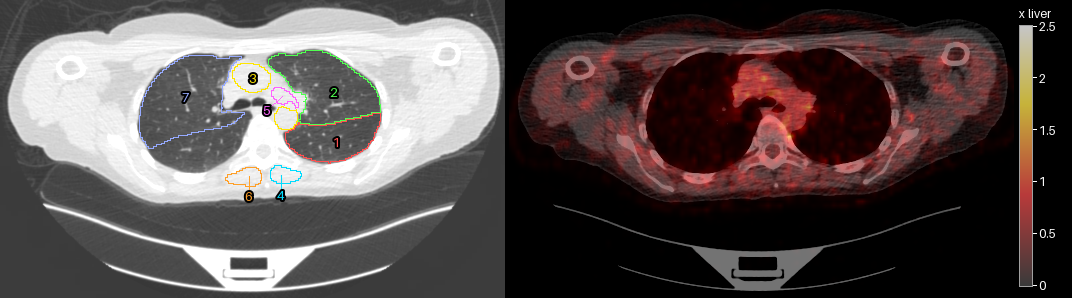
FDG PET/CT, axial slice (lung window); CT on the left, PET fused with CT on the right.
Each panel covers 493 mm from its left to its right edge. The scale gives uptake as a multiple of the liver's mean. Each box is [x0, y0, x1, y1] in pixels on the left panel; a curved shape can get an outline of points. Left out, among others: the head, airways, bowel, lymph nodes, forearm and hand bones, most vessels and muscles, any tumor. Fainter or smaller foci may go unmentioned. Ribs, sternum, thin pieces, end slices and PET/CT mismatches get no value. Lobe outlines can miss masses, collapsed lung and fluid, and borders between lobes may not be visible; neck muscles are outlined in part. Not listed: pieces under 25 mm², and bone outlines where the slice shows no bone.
Chest.
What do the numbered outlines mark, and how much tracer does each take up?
1: left lower lobe, mean uptake 0.2 times the liver's
2: left upper lobe, mean uptake 0.2 times the liver's
3: aorta, mean uptake 0.8 times the liver's
4: left deep back muscles, mean uptake 0.4 times the liver's
5: pulmonary artery
6: right deep back muscles, mean uptake 0.4 times the liver's
7: right upper lobe, mean uptake 0.2 times the liver's
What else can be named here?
Right lower lobe: [149, 112, 250, 172]; mean uptake 0.2 times the liver's
Left humerus: [432, 42, 460, 65]; mean uptake 0.3 times the liver's
Right humerus: [56, 56, 85, 79]; mean uptake 0.3 times the liver's
Left scapula: outline 407,128 407,134 387,150 374,172 356,183 357,179 365,176 375,167 394,132 398,129
Right scapula: outline 109,134 121,138 136,170 151,183 161,186 163,190 154,188 136,173 126,155 109,141
Sternum: [231, 40, 279, 53]
Vertebrae (parts of two levels): [251, 116, 275, 127] and outline 250,125 257,134 270,133 275,128 276,149 293,159 296,167 274,161 266,167 245,164 235,172 230,170 230,165 250,150; mean uptake 0.6 times the liver's
Right ribs: [165, 50, 193, 64] and [134, 90, 143, 110] and [131, 125, 138, 141] and [239, 138, 247, 151] and [142, 151, 156, 169] and [176, 173, 206, 183]
Left ribs: [330, 50, 352, 64] and [376, 82, 386, 101] and [382, 110, 389, 127] and [370, 137, 380, 153] and [279, 137, 289, 151] and [325, 161, 352, 172]